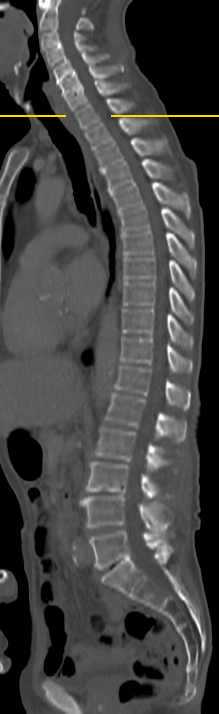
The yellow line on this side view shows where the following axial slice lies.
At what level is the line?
Level: T1.
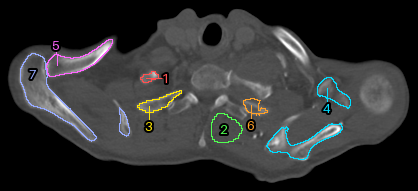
Transverse CT slice, bone window.
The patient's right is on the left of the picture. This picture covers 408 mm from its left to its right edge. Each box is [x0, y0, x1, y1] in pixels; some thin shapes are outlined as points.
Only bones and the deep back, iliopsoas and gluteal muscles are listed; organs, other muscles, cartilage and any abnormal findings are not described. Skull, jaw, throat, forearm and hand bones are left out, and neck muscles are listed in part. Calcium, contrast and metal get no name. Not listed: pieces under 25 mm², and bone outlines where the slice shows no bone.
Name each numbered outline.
1: right 1st rib
2: left deep back muscles
3: right 2nd rib
4: left scapula
5: right clavicle
6: left 2nd rib
7: right scapula
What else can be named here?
T1 vertebra: [191, 65, 228, 89] and [211, 99, 224, 109]
Part of T2: [168, 93, 198, 113] and [217, 94, 245, 118] and [199, 134, 205, 146]
Left 1st rib: [244, 82, 270, 100]
Left clavicle: outline 277,27 289,33 300,44 307,56 308,67 304,66 273,33
Left humerus: [357, 73, 393, 116]
Right deep back muscles: [168, 110, 199, 139]